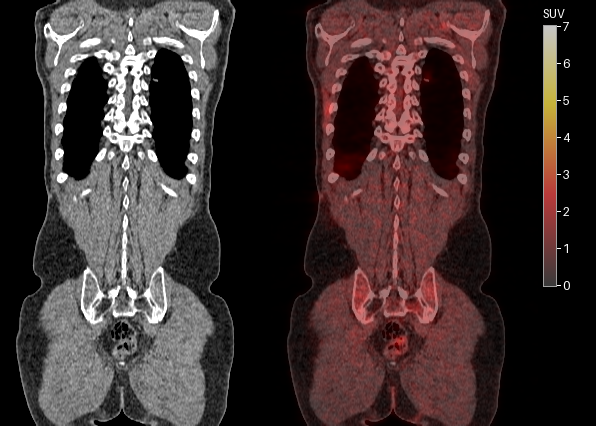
FDG PET/CT, coronal view; left: CT; right: fused PET/CT.
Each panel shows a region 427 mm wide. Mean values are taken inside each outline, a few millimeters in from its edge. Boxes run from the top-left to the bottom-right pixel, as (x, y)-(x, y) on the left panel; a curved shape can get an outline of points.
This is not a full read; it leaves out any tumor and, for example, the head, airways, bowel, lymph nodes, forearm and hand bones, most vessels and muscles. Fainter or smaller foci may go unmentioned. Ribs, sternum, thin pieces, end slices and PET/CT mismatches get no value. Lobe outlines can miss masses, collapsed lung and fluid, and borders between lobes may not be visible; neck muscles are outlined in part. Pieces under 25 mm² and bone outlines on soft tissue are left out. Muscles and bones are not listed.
The plane lies in the back part of the trunk.
Structures:
- Left lower lobe: (149, 51)-(190, 175); SUVmean 0.3
- Right lower lobe: (62, 71)-(107, 177); SUVmean 0.4
- Right upper lobe: (75, 60)-(99, 80)